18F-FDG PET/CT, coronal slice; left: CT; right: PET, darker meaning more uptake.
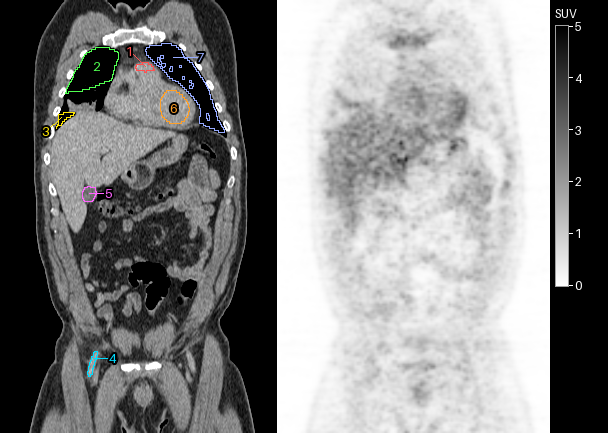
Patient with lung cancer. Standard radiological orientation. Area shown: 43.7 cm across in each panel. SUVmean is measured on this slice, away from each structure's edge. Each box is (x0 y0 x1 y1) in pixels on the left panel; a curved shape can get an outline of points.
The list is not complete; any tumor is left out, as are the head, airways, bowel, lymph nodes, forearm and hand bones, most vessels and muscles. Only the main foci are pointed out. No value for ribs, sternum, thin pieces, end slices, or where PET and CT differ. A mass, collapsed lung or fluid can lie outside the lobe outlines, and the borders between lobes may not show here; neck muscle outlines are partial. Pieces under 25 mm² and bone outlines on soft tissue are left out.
The plane lies in the front part of the trunk.
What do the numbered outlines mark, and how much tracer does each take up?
1: pulmonary artery
2: upper lobe of the right lung, mean SUV 0.8, well below the liver
3: lower lobe of the right lung
4: right external iliac or femoral artery
5: gallbladder, mean SUV 1.4, below the liver
6: left ventricle, mean SUV 2.0, similar to the liver
7: upper lobe of the left lung, mean SUV 0.7, well below the liver
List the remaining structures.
Liver: (51 111 175 231); mean SUV 2.1
Middle lobe of the right lung: outline 105,82 109,83 104,90 102,104 98,110 96,110 97,99 95,96 91,96 87,100 74,100 72,96 66,96 64,100 63,96 69,92 82,92 90,88 93,88 92,91 95,92 96,86 and (60 103 66 113)
Stomach with its contents: outline 178,133 185,135 188,141 184,151 171,164 154,168 153,177 149,185 143,188 133,188 122,179 122,172 133,163 149,161 160,150 170,148 171,137; mean SUV 1.3; within 1 cm of its outline or inside it: SUV up to 4.2 here
Heart muscle: (145 82 195 128); mean SUV 1.6, below the liver
Right atrium: (103 77 129 117); mean SUV 1.4, below the liver
Right ventricle: (126 71 162 126); mean SUV 1.6, below the liver
Aorta: (119 69 137 89)
Left external iliac or femoral artery: (185 349 195 372)
Right femoral vein: (94 364 99 374)
Portal or splenic vein: (101 150 106 155)
Left pubic bone near the pubic tubercle: (145 362 161 370)
Right pubic bone near the pubic tubercle: (121 362 139 370)
Sternum: (112 26 153 46)
Right ribs: (103 36 106 44) and (79 51 85 57) and (66 69 72 78) and (58 88 64 96) and (53 107 59 115) and (48 126 53 138) and (44 154 48 164) and (48 184 54 194)
Left ribs: (157 32 165 40) and (179 43 184 50) and (195 62 200 70) and (206 81 212 89) and (215 103 221 111) and (223 122 229 130) and (232 146 235 158) and (227 176 233 185)